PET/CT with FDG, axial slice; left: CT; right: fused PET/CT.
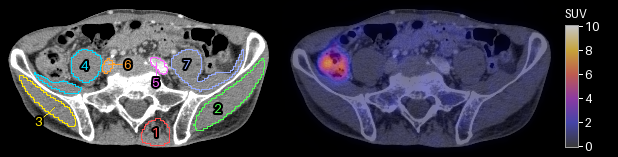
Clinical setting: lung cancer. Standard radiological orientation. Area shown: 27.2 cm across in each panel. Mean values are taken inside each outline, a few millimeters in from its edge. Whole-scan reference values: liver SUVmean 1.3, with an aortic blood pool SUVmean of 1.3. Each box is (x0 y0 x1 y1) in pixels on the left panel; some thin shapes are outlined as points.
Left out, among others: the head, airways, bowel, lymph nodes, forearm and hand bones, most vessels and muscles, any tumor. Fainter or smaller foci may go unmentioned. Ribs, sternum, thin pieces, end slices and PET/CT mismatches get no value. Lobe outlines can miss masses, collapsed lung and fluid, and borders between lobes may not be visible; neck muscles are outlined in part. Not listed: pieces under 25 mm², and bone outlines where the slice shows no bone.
Pelvic level.
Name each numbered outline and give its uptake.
1: left paraspinal muscles, mean SUV 0.6
2: left gluteus medius, mean SUV 0.6
3: right gluteus medius, mean SUV 0.6
4: right psoas and iliacus, mean SUV 0.6
5: left iliac vein
6: right iliac vein
7: left iliopsoas muscle, mean SUV 0.7
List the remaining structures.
Right iliac artery: (110 49 115 57)
Right paraspinal muscles: (98 118 130 143); mean SUV 0.5
Left iliac bone: outline 250,32 263,38 260,56 232,82 198,104 190,120 189,137 184,142 175,143 173,126 188,94 209,94 231,80 244,62; mean SUV 0.9
Right iliac bone: outline 16,47 23,50 27,66 39,81 67,97 80,94 94,127 92,140 79,134 75,112 63,99 11,65 11,50; mean SUV 0.9
Sacrum: (82 72 186 131); mean SUV 1.1
There is increased uptake outside the named organs at (38 54 64 76) (SUV up to 7.1 here).